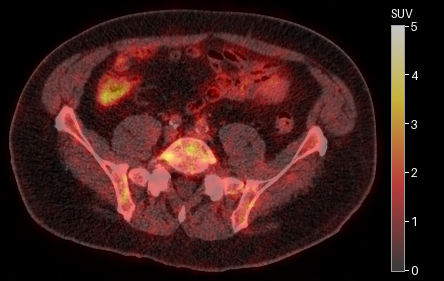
[18F]FDG PET/CT, axial slice; fused image.
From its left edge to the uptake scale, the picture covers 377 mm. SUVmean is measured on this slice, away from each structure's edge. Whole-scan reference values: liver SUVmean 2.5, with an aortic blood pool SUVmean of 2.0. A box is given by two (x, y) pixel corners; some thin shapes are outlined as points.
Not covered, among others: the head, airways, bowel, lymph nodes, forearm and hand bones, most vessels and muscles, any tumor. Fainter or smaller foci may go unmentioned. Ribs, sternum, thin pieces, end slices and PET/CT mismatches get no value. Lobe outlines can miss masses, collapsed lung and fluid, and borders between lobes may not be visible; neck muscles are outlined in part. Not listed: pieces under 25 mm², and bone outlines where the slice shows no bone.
The slice passes through the pelvis.
The left iliac artery is at (196, 119)-(207, 132). Right iliac artery at (170, 114)-(181, 127). Left iliac vein: (187, 128)-(209, 141). Right iliac vein: (164, 125)-(176, 139). Left paraspinal muscles (188, 204)-(227, 238): mean SUV 0.8. Right paraspinal muscles, (136, 196)-(176, 232), mean SUV 0.8. Left gluteus maximus at (267, 222)-(276, 229). The right gluteus maximus is at (96, 208)-(112, 218). Left gluteus medius (253, 154)-(320, 216): mean SUV 0.9. Right gluteus medius (57, 133)-(113, 201): mean SUV 0.8. Left iliopsoas muscle (219, 124)-(304, 176): mean SUV 0.7. Right iliopsoas muscle (80, 116)-(160, 161): mean SUV 0.7. Left iliac bone, outline (313, 125) (320, 128) (326, 139) (323, 155) (314, 150) (288, 167) (256, 197) (247, 214) (246, 227) (233, 232) (231, 214) (241, 201) (247, 180) (266, 180) (275, 176) (293, 158), mean SUV 1.7. The right iliac bone is at outline (65, 105) (72, 108) (79, 129) (100, 156) (113, 164) (126, 164) (127, 189) (135, 205) (129, 221) (117, 212) (116, 190) (104, 168) (78, 139) (66, 130) (57, 129) (56, 117), mean SUV 1.8. Sacrum, (128, 168)-(167, 189) and (207, 177)-(243, 195), mean SUV 1.5. The vertebra is at (161, 137)-(215, 173) and (154, 188)-(163, 193) and (207, 191)-(218, 199), mean SUV 2.4.